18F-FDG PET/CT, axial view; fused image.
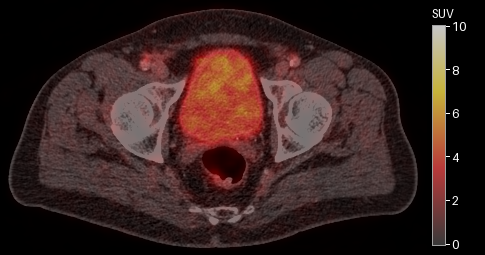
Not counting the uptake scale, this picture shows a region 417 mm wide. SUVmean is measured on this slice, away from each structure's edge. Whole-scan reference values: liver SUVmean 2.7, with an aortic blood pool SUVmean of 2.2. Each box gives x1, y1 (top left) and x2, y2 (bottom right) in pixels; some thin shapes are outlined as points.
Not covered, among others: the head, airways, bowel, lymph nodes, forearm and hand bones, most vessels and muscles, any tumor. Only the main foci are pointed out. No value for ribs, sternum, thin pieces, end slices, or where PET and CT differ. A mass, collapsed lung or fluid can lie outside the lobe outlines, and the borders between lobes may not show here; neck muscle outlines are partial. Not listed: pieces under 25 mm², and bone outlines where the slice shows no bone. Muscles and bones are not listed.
Pelvic level.
| Structure | Location | Uptake |
|---|---|---|
| bladder | x1=180 y1=49 x2=262 y2=137 | SUV up to 6.0 here |
| left femoral artery | x1=289 y1=57 x2=299 y2=66 | - |
| right external iliac or femoral artery | x1=140 y1=60 x2=150 y2=69 | - |
| left external iliac or femoral vein | x1=275 y1=61 x2=288 y2=76 | - |
| right external iliac or femoral vein | x1=151 y1=61 x2=168 y2=77 | mean SUV 1.7, below the liver |
Increased uptake in or close to the bladder lies at x1=184 y1=114 x2=209 y2=130, x1=187 y1=54 x2=259 y2=130 and x1=211 y1=128 x2=233 y2=139; brightest of these: SUV up to 6.0 here.